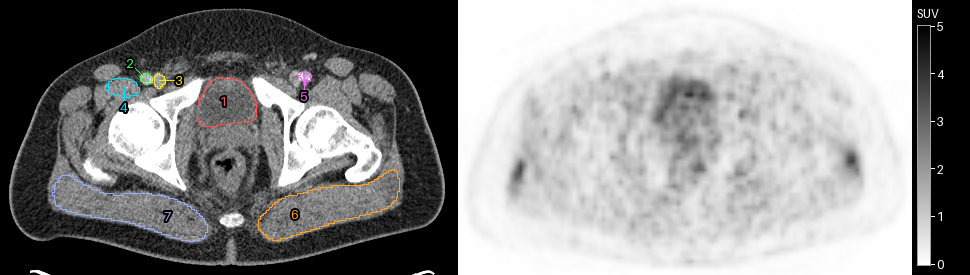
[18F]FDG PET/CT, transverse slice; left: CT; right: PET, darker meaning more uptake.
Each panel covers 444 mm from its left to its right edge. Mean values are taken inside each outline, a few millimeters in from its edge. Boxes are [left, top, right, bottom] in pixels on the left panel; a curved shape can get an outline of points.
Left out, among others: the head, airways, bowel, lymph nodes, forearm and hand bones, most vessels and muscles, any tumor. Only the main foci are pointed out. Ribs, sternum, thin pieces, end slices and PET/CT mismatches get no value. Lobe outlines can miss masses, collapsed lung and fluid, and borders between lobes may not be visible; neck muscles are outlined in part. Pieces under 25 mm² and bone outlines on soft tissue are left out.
Pelvis.
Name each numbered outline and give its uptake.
1: bladder, SUV up to 4.1 here
2: right femoral artery
3: right femoral vein
4: right iliopsoas muscle, mean SUV 1.0
5: left femoral artery
6: left gluteus maximus, mean SUV 0.9
7: right gluteus maximus, mean SUV 0.9
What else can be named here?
Left femoral vein: [289, 72, 299, 86]
Right gluteus medius: [61, 129, 91, 175]; mean SUV 1.3
Right gluteus minimus: [89, 149, 96, 158]
Left iliopsoas muscle: [312, 78, 354, 118]; mean SUV 0.9
Left acetabulum, superior pubic ramus and ischium: outline 253,77 265,78 279,91 303,103 303,110 291,121 289,136 320,157 320,162 311,170 286,185 279,185 285,157 284,115 278,105 273,103 269,107 258,99 252,85; mean SUV 1.2
Right pelvic bone around the acetabulum: outline 196,78 203,78 197,97 175,117 172,150 175,170 183,183 183,188 178,188 136,165 135,161 138,155 151,152 167,139 169,123 162,114 150,108 150,100 177,91; mean SUV 1.3
Coccyx or lowest sacrum: [221, 214, 243, 226]
Left femur: [295, 105, 381, 181]; mean SUV 0.8
Right femur: [107, 102, 163, 158] and [84, 160, 110, 180]; mean SUV 0.8